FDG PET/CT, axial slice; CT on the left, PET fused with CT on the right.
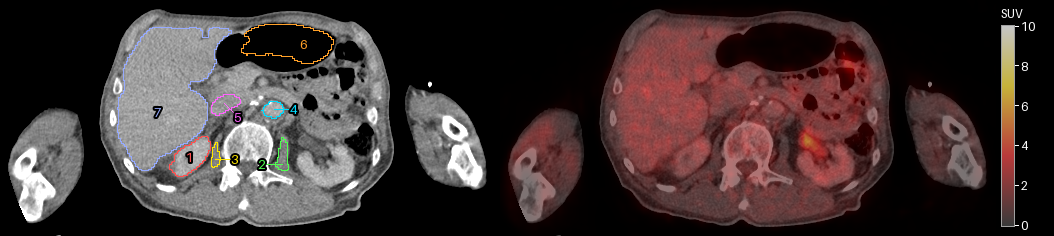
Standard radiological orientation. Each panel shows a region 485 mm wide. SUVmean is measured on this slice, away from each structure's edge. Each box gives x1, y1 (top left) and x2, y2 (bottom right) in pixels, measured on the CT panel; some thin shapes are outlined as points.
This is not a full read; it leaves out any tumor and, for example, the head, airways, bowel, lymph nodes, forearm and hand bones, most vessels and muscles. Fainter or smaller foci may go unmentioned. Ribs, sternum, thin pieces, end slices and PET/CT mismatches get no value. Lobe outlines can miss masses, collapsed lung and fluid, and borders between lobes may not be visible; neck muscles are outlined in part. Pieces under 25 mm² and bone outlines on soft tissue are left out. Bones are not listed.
Abdominal level.
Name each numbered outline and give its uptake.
1: right kidney, SUVmean about 1.8
2: left psoas
3: right psoas
4: aorta, SUVmean about 1.8
5: inferior vena cava, SUVmean about 1.5
6: stomach, SUVmean about 0.3
7: liver, SUVmean about 2.0
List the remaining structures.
Right adrenal gland: x1=208 y1=117 x2=214 y2=124
Left kidney: x1=297 y1=145 x2=353 y2=186; SUVmean about 2.2
Pancreas: x1=229 y1=61 x2=260 y2=76
Portal and splenic vein: x1=221 y1=70 x2=260 y2=90; SUVmean about 1.5
Left deep back muscles: x1=254 y1=184 x2=328 y2=218; SUVmean about 1.2
Right deep back muscles: x1=175 y1=182 x2=239 y2=215; SUVmean about 0.9
Increased uptake in or close to the left kidney lies at x1=303 y1=133 x2=316 y2=149; peak SUV 5.7 in this picture.